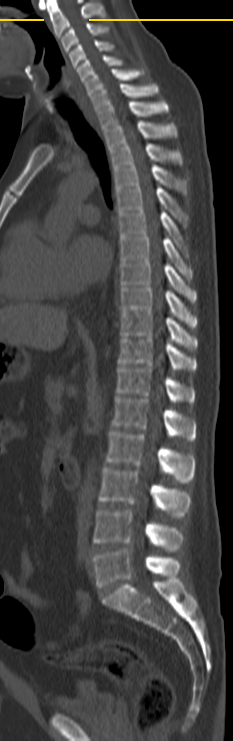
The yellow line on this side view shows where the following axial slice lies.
The line crosses the C2 vertebral body.
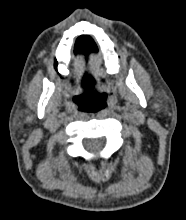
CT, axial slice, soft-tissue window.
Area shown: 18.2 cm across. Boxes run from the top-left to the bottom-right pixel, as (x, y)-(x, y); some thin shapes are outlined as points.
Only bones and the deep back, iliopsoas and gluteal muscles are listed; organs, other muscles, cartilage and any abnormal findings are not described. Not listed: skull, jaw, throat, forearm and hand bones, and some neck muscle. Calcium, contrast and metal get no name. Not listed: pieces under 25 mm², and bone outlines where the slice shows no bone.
[{"structure": "C2 vertebra", "location": "(67, 119)-(121, 159)"}]